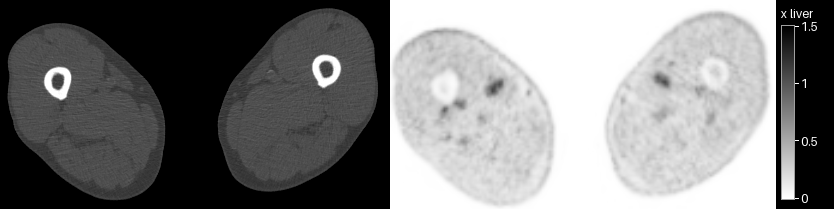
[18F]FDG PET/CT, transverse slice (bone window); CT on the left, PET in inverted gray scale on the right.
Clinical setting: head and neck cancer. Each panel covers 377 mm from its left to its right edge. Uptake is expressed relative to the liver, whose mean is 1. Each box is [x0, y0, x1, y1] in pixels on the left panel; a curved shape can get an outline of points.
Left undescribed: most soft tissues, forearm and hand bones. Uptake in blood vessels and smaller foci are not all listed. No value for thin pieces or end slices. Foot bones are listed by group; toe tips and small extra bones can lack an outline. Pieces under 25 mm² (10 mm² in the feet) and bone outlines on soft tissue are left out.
The slice passes through the thighs.
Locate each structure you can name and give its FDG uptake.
Left femur, [311, 53, 341, 88], mean uptake 0.2 times the liver's. The right femur is at [43, 65, 71, 100], mean uptake 0.1 times the liver's.